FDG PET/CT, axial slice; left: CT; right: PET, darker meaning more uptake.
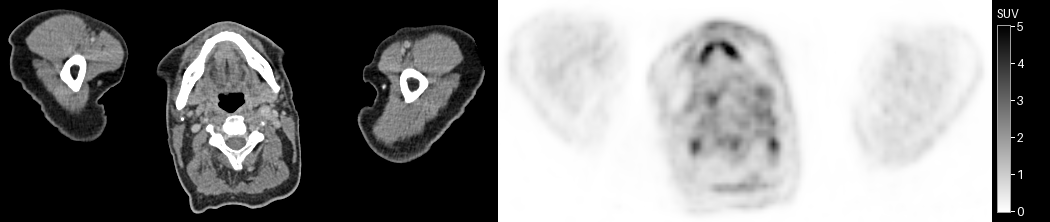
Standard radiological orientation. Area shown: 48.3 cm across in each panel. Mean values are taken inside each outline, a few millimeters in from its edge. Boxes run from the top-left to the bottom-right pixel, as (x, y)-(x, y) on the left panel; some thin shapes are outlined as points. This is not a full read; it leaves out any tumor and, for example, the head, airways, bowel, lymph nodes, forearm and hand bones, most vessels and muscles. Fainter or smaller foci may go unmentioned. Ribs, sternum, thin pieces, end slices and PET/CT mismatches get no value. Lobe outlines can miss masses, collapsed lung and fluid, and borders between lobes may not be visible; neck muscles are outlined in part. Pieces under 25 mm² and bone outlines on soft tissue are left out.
Level of the upper cervical spine.
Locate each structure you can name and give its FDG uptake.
Anatomy and uptake:
- Left humerus: (400, 68)-(427, 102); SUVmean 0.7
- Right humerus: (61, 54)-(85, 91); SUVmean 0.7
- Cervical vertebra: (223, 116)-(244, 134) and outline (208, 125) (212, 125) (212, 131) (221, 135) (225, 146) (231, 150) (242, 149) (250, 140) (251, 133) (261, 133) (262, 138) (241, 159) (241, 168) (236, 169) (230, 158) (215, 144) (211, 144) (213, 135) (206, 129); SUVmean 1.7
A focus of increased uptake lies at the level of the upper neck, over 4 cm in front of the spine, near the midline, at (222, 42)-(238, 56); peak above SUV 5, the top of the scale. There is a focus of increased uptake at the level of the upper neck, over 4 cm in front of the spine (peak above SUV 5, the top of the scale), at (203, 44)-(215, 60).